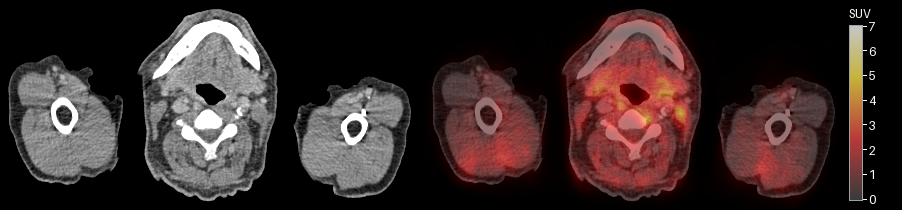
PET/CT with FDG, axial view; CT on the left, PET fused with CT on the right.
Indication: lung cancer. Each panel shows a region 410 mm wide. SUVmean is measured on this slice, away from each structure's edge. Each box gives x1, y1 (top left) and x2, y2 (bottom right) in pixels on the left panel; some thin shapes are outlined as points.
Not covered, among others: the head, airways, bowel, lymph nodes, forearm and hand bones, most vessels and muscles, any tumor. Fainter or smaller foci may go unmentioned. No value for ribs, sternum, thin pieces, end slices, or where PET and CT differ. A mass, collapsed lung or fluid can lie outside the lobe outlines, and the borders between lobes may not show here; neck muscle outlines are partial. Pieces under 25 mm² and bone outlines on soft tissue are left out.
Level of the middle cervical spine.
Left humerus x1=341 y1=109 x2=367 y2=144: SUVmean 0.6. Right humerus x1=51 y1=96 x2=77 y2=133: SUVmean 0.7. Cervical vertebrae (parts of two levels) at x1=195 y1=110 x2=220 y2=127 and x1=177 y1=119 x2=183 y2=124 and x1=224 y1=124 x2=234 y2=129 and x1=183 y1=125 x2=191 y2=132 and outline 234,127 236,127 234,135 223,138 214,150 216,157 208,160 204,157 206,148 199,141 183,137 184,132 193,132 201,141 213,144 226,128.
Increased uptake at the level of the middle of the neck, near the midline, next to the spine covers x1=166 y1=69 x2=262 y2=127 (peak SUV 4.6 in this picture). Focal uptake at the level of the middle of the neck, right of the midline, next to the spine, at x1=184 y1=121 x2=190 y2=126: peak SUV 2.8 in this picture. At the edge of a vertebra, degenerative change or muscle can take up FDG; infection, inflammation or a tumor can look the same.